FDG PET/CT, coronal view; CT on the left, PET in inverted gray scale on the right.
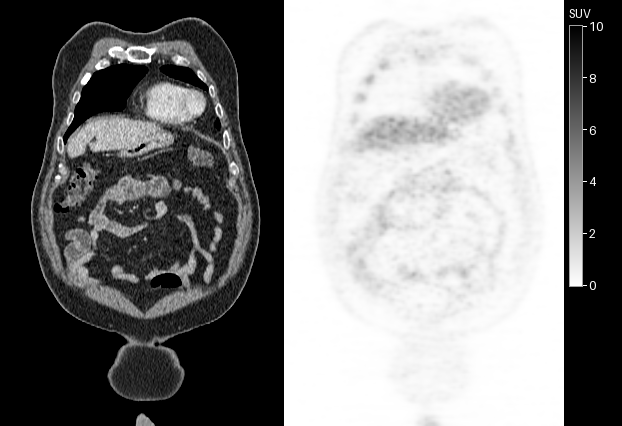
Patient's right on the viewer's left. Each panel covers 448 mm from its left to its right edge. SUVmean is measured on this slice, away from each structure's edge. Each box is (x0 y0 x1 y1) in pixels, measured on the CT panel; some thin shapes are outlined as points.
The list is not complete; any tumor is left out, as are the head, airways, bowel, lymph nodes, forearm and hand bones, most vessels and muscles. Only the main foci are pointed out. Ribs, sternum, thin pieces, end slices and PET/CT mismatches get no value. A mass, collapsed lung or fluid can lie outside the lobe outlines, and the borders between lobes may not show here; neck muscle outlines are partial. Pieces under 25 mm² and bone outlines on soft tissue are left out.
The plane lies in the front part of the trunk.
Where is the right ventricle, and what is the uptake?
At (144 81 189 123); SUVmean about 2.0.
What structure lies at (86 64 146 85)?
Right upper lobe, SUVmean about 0.3.
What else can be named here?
Left ribs: (177 56 187 63) and (197 71 205 82) and (209 86 214 95) and (216 103 221 117) and (223 131 229 145) and (230 161 237 170)
Right middle lobe: outline 136,79 138,80 133,84 121,110 111,110 110,112 103,110 102,112 92,113 79,123 64,140 64,135 75,117 75,107 80,100 84,86 119,86; SUVmean about 0.3
Liver: (67 118 160 157); SUVmean about 2.7
Left upper lobe: (161 66 206 89) and (215 120 219 127); SUVmean about 0.2
Myocardium: (179 90 205 119); SUVmean about 2.2
Stomach: (117 131 173 157); SUVmean about 1.5
Sternum: (127 47 152 63)
Right ribs: (95 62 107 68) and (81 73 88 83) and (73 92 79 102) and (67 113 72 125) and (57 137 62 151)
Left ventricle: (189 98 200 110)